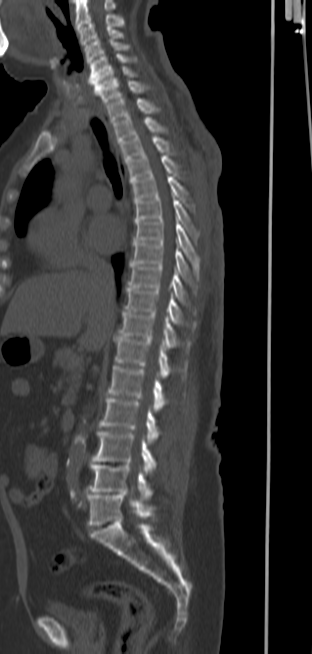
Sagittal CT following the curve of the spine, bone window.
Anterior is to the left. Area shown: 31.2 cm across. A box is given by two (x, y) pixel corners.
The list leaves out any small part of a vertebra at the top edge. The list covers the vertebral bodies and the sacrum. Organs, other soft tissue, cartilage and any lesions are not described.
Vertebral levels from the top down:
C2: (76, 0)-(90, 29) (cut by the top edge)
C3: (80, 27)-(94, 41)
C4: (85, 42)-(101, 58)
C5: (91, 59)-(108, 74)
C6: (94, 72)-(112, 88)
C7: (100, 85)-(119, 99)
T1: (108, 102)-(125, 117)
T2: (113, 120)-(132, 137)
T3: (121, 139)-(142, 157)
T4: (127, 159)-(149, 177)
T5: (133, 178)-(156, 197)
T6: (137, 201)-(161, 218)
T7: (137, 222)-(162, 239)
T8: (135, 243)-(162, 263)
T9: (132, 267)-(159, 287)
T10: (127, 289)-(156, 311)
T11: (122, 315)-(152, 335)
T12: (117, 339)-(146, 362)
L1: (111, 367)-(142, 395)
L2: (104, 399)-(136, 425)
L3: (98, 432)-(131, 461)
L4: (94, 465)-(128, 491)
L5: (90, 495)-(120, 524)
Sacrum and coccyx: (90, 519)-(192, 641)